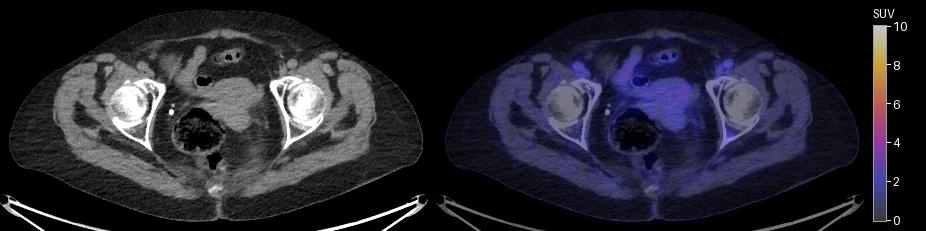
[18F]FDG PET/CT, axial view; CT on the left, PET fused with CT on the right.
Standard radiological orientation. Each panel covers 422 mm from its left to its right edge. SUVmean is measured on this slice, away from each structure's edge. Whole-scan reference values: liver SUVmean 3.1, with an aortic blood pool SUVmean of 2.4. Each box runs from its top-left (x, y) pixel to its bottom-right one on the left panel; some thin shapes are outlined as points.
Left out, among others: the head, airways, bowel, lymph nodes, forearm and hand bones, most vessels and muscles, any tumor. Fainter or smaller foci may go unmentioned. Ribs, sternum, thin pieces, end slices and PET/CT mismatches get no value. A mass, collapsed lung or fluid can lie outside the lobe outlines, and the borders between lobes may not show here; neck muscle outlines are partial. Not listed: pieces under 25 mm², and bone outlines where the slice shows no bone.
Pelvis.
Anatomy and uptake:
- Left external iliac or femoral artery: (287, 59) to (296, 68)
- Right external iliac or femoral artery: (137, 62) to (146, 70)
- Left external iliac or femoral vein: (278, 66) to (287, 76)
- Right external iliac or femoral vein: (145, 68) to (154, 78)
- Left gluteus maximus: outline (358, 135) (363, 135) (367, 144) (353, 158) (267, 192) (248, 195) (243, 190) (244, 182) (253, 175) (274, 170) (292, 159); SUVmean 0.8
- Right gluteus maximus: outline (71, 136) (86, 138) (133, 156) (184, 182) (192, 190) (192, 195) (187, 198) (168, 195) (87, 161) (73, 150); SUVmean 0.9
- Left gluteus medius: (337, 86) to (369, 138); SUVmean 0.8
- Right gluteus medius: (54, 80) to (90, 135); SUVmean 0.7
- Left gluteus minimus: (327, 77) to (349, 127); SUVmean 0.8
- Right gluteus minimus: (83, 81) to (111, 129); SUVmean 0.8
- Left iliopsoas: (293, 59) to (324, 77); SUVmean 1.0
- Right iliopsoas: (111, 61) to (141, 79); SUVmean 0.8
- Left hip bone around the acetabulum: (270, 77) to (322, 147); SUVmean 0.8
- Right hip bone around the acetabulum: (114, 79) to (164, 148); SUVmean 0.8
- Coccyx or lowest sacrum: (210, 187) to (220, 195)
- Left femur: (288, 83) to (327, 120); SUVmean 0.4
- Right femur: (108, 86) to (145, 120); SUVmean 0.3